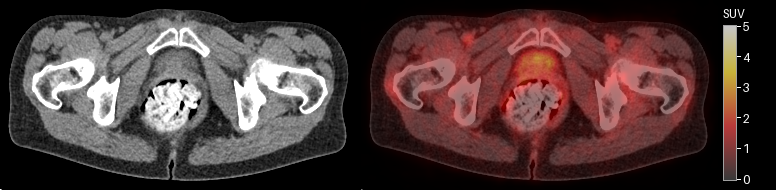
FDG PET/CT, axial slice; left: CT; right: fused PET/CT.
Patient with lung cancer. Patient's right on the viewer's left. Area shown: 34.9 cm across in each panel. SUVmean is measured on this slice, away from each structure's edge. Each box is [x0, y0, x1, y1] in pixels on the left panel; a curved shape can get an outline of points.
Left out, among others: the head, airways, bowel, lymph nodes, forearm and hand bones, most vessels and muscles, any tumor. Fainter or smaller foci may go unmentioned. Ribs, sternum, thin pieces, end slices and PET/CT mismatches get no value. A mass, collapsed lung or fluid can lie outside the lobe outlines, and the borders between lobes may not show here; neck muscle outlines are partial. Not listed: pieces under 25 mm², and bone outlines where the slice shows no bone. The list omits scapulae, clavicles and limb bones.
Pelvis.
| Structure | Location | Uptake |
|---|---|---|
| right iliac or femoral artery | [101, 33, 106, 38] | - |
| left gluteus maximus | [193, 116, 316, 164] | SUVmean 0.7 |
| right gluteus maximus | [41, 108, 152, 160] | SUVmean 0.7 |
| left iliopsoas | [261, 38, 292, 61] | SUVmean 1.1 |
| right iliopsoas | [69, 31, 98, 50] | SUVmean 1.0 |
| left hip bone | [234, 80, 266, 129] and [179, 26, 209, 56] | SUVmean 1.0 |
| right hip bone | [88, 80, 118, 125] and [147, 27, 176, 54] | SUVmean 0.9 |